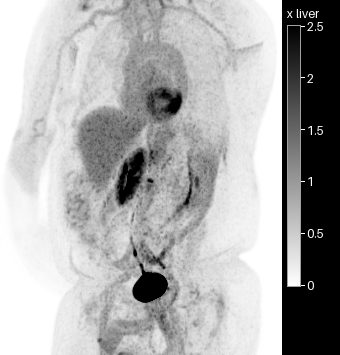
MIP of an FDG PET scan, left anterior oblique view, rotated 35°, from the shoulders to the upper thighs; darker means more uptake.
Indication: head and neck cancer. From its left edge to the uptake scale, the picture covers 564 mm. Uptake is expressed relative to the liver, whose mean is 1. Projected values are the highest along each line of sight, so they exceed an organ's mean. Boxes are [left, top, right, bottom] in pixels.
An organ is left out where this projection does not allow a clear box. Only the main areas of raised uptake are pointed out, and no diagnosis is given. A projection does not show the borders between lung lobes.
Organs that stand out:
Heart: [116, 69, 186, 123]; peak above the display maximum of 2.5 x liver
Liver: [76, 108, 166, 193]; around 1.3 on the scale as projected
Right kidney: [111, 144, 153, 207]; peak above the display maximum of 2.5 x liver
Left kidney: [184, 168, 209, 202]; peak above the display maximum of 2.5 x liver
Bladder: [131, 271, 169, 308]; peak above the display maximum of 2.5 x liver
Further areas of uptake project over the abdomen or pelvis at [138, 263, 145, 274]; peak above the display maximum of 2.5 x liver.